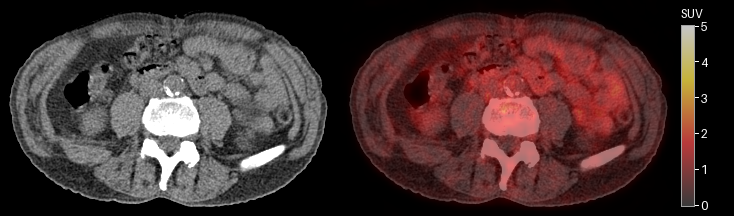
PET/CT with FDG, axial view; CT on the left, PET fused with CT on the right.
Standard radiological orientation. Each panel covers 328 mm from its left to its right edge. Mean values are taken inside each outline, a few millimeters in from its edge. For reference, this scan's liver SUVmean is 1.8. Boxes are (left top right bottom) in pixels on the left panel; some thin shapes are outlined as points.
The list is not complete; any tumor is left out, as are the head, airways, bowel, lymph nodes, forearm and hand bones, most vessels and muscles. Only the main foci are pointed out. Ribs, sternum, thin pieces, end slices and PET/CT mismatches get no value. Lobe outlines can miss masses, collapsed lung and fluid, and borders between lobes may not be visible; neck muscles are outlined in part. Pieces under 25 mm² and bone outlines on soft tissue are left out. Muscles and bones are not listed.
Lower abdomen, at the iliac crests.
| Structure | Location | Uptake |
|---|---|---|
| right kidney | (85 117 103 131) | - |
| aorta | (164 75 184 93) | mean SUV 1.6, similar to the liver |
| IVC | (141 80 161 94) | mean SUV 1.3, below the liver |